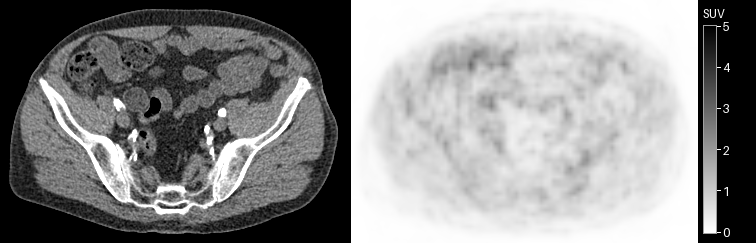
PET/CT with FDG, transverse slice; CT on the left, PET in inverted gray scale on the right.
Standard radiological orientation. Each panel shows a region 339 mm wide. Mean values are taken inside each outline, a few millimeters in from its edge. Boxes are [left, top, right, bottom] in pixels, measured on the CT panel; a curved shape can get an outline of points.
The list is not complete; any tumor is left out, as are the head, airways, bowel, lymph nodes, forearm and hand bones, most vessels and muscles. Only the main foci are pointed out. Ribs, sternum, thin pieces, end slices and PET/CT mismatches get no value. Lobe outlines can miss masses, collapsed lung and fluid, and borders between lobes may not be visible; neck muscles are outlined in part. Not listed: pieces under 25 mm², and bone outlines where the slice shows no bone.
Pelvis.
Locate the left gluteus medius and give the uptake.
Outline 311,105 318,106 321,116 317,152 309,158 250,176 258,160 298,132; SUVmean about 0.7.
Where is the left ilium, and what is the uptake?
Outline 301,78 307,79 310,87 296,105 288,126 257,150 239,186 227,198 218,201 217,184 229,145 238,139 253,138 270,127 294,94; SUVmean about 1.2.
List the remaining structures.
Left gluteus minimus: outline 304,94 309,94 310,104 297,132 272,149 262,150 290,125 296,106; SUVmean about 0.9
Right gluteus minimus: outline 37,93 46,99 52,115 83,152 74,149 57,135 39,115 34,105; SUVmean about 0.8
Left gluteus maximus: [216, 168, 307, 216]; SUVmean about 0.6
Left deep back muscles: [191, 210, 200, 216]
Right gluteus medius: outline 28,103 35,106 54,136 92,166 93,173 82,172 63,159 36,155 28,149 22,133 22,111; SUVmean about 0.8
Right iliopsoas: [54, 82, 112, 133]; SUVmean about 0.9
Right gluteus maximus: outline 36,160 67,166 123,203 133,215 129,218 116,215 83,199 48,189 34,175; SUVmean about 0.7
Right iliac vein: [116, 111, 129, 127]
Right ilium: outline 40,79 61,96 70,114 83,127 112,142 124,177 125,192 119,198 106,189 85,148 60,126; SUVmean about 1.2
Left iliac vein: [213, 117, 226, 130]
Sacrum: outline 225,148 227,152 216,181 216,201 211,206 192,204 184,213 157,213 153,207 137,206 128,201 117,150 121,150 133,183 142,193 153,194 162,185 181,185 189,194 194,194 208,184 208,174; SUVmean about 0.8
Left iliac artery: [218, 108, 226, 116]
Right iliac artery: [114, 99, 121, 108]
Left iliopsoas: [227, 79, 295, 136]; SUVmean about 0.9